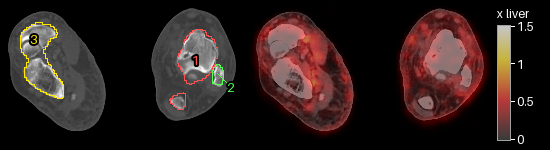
18F-FDG PET/CT, axial slice (bone window); left: CT; right: fused PET/CT.
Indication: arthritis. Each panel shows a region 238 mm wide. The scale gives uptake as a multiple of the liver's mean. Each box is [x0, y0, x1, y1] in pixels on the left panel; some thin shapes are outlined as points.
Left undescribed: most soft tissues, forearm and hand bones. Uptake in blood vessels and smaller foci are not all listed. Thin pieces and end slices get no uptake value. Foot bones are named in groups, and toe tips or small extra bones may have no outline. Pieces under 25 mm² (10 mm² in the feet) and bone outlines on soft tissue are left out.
Ankle or foot level.
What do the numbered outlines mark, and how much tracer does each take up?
1: left tarsal bones, mean uptake 0.2 times the liver's
2: left fibula
3: right tarsal bones, mean uptake 0.2 times the liver's